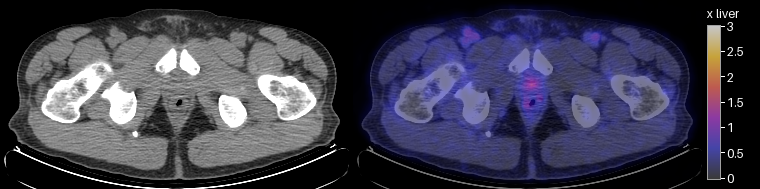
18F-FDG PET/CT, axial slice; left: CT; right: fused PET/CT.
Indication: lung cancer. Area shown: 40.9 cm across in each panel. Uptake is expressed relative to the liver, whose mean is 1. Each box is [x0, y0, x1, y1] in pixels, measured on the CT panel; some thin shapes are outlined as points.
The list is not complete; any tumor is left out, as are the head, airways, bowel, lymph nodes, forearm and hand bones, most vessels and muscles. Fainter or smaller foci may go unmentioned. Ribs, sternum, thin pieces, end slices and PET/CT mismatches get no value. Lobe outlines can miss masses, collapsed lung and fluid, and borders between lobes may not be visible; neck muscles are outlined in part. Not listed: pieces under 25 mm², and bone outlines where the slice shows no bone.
Pelvic level.
| Structure | Location | Uptake |
|---|---|---|
| left femoral artery | [240, 35, 244, 40] | - |
| left gluteus maximus | [190, 121, 318, 166] | mean uptake 0.2 times the liver's |
| right gluteus maximus | [36, 124, 164, 168] | mean uptake 0.3 times the liver's |
| left iliopsoas | [251, 42, 283, 71] | mean uptake 0.2 times the liver's |
| right iliopsoas | [72, 38, 104, 61] | mean uptake 0.4 times the liver's |
| left ischium | [219, 95, 246, 127] | mean uptake 0.2 times the liver's |
| left pubic body | [180, 49, 198, 75] | mean uptake 0.3 times the liver's |
| right ischium | [106, 89, 135, 123] | mean uptake 0.3 times the liver's |
| right pubic bone | [156, 49, 175, 72] | mean uptake 0.4 times the liver's |
| left femur | [258, 73, 315, 120] | mean uptake 0.2 times the liver's |
| right femur | [42, 60, 111, 122] | mean uptake 0.3 times the liver's |